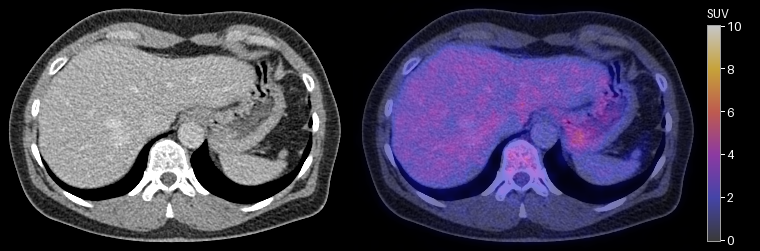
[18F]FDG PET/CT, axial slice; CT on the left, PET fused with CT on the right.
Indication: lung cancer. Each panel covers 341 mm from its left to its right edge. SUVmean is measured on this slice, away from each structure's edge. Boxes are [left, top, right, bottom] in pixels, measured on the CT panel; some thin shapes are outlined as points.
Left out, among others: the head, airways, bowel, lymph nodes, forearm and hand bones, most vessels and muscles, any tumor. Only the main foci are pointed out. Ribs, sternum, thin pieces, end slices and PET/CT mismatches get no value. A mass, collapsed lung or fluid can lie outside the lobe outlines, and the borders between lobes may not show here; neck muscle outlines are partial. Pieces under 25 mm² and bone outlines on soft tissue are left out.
Level of the lung bases and upper abdomen.
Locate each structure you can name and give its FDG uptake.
Liver [37, 43, 253, 187]: SUVmean 2.9. Left lower lobe outline 203,143 205,156 213,168 226,180 243,188 270,185 301,167 286,187 267,198 250,202 231,201 203,187 194,173 191,157 and [303, 142, 310, 161]: SUVmean 0.5, well below the liver. Right lower lobe at outline 148,145 141,179 118,196 80,198 65,190 53,177 69,188 82,191 116,185 130,174 140,152. Spleen [219, 148, 287, 185]: SUVmean 2.0, below the liver. The stomach is at [200, 60, 284, 154], SUVmean 2.9; within 1 cm of its outline or inside it: peak SUV 4.8 in this picture. Aorta [177, 122, 204, 148]: SUVmean 1.9, below the liver. Inferior vena cava, [140, 117, 165, 136], SUVmean 2.3, below the liver. The left deep back muscles are at [174, 195, 236, 227], SUVmean 1.1. The right deep back muscles are at [100, 194, 164, 225], SUVmean 1.1. The vertebra is at [142, 140, 195, 201], SUVmean 3.4. Right ribs: [51, 57, 67, 73] and [33, 100, 39, 114] and [31, 145, 41, 165] and [128, 173, 149, 194] and [63, 191, 88, 205]. The left ribs are at [303, 74, 313, 90] and [313, 112, 318, 130] and [299, 155, 312, 176] and [187, 169, 209, 194] and [243, 197, 272, 210].